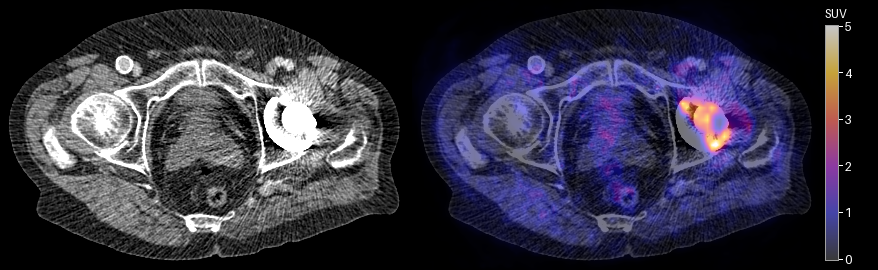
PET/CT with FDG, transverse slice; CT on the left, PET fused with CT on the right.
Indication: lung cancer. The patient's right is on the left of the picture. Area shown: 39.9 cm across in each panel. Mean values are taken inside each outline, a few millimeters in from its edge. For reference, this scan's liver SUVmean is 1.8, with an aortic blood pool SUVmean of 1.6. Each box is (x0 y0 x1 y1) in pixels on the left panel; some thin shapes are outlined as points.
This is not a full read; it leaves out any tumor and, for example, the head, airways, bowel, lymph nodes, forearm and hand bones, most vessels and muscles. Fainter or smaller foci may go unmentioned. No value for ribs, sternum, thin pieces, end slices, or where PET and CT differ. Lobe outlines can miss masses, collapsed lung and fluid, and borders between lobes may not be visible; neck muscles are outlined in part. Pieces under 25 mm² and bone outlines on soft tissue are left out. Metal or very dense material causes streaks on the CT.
The slice passes through the pelvis.
Urinary bladder, (176 89 220 108), peak SUV 1.9 in this picture. Left femoral artery: (284 59 294 70). Right femoral artery, (116 56 132 72), SUVmean 1.1, below the liver. Left femoral vein at (267 62 277 73). Right femoral vein: (132 64 141 75). Left gluteus maximus, (232 170 374 233), SUVmean 0.6. The right gluteus maximus is at (50 173 180 244), SUVmean 0.8. The right gluteus medius is at (27 111 52 161), SUVmean 0.5. Left iliopsoas (298 71 320 92): SUVmean 1.2. The right iliopsoas is at (88 65 117 86), SUVmean 0.7. Left hip bone, outline 204,61 231,67 256,82 292,90 291,100 275,107 274,123 282,133 311,142 300,160 266,172 258,170 262,147 256,111 246,100 223,87 204,84, SUVmean 0.7. The right hip bone is at outline 188,61 197,62 198,80 155,103 147,114 144,155 149,170 144,173 99,155 101,150 122,137 131,136 138,124 133,108 119,101 115,91 155,81 168,68, SUVmean 0.6. Sacrum (182 211 234 230): SUVmean 0.3. Left femur, (280 101 319 139) and (329 130 365 167), SUVmean 1.4. Right femur, (66 93 130 149) and (43 127 71 166), SUVmean 0.4.